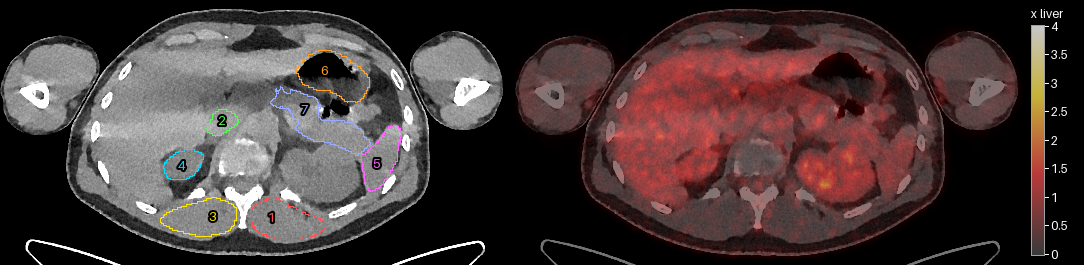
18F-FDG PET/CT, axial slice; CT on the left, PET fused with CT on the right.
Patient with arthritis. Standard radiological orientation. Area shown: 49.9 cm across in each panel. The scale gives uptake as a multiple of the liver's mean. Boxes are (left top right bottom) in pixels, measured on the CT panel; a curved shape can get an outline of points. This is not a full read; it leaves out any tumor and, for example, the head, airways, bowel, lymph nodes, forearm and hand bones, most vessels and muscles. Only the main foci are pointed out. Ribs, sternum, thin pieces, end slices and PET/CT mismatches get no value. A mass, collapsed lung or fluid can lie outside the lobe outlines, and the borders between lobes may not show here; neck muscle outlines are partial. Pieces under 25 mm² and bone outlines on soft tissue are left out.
Abdomen.
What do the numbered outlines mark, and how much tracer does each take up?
1: left paraspinal muscles, about 0.2 x liver
2: IVC, about 0.7 x liver
3: right paraspinal muscles, about 0.2 x liver
4: right kidney, about 1.1 x liver
5: spleen, about 0.8 x liver
6: stomach with its contents, about 0.2 x liver
7: pancreas, about 0.8 x liver
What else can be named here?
Left adrenal: (285 128 295 135)
Right adrenal: (202 136 217 142)
Left kidney: (281 145 358 199); about 1.2 x liver
Liver: outline 302,45 318,49 308,53 292,73 252,81 241,79 201,92 194,101 168,103 173,108 211,114 211,118 206,123 201,142 194,147 173,148 158,160 160,175 171,192 165,201 144,201 115,184 101,150 101,125 106,121 116,91 136,63 159,50 249,53 289,50; here 1.0 times the whole liver's mean
Aorta: (245 116 275 138); about 0.8 x liver
Portal or splenic vein: (284 109 297 127)
Left humerus: (454 77 489 105); about 0.2 x liver
Right humerus: (20 82 49 107); about 0.2 x liver
Vertebrae (parts of two levels): (235 139 258 147) and (224 186 231 196) and (255 186 263 198) and outline 252,189 258,199 253,201 244,212 242,228 239,227 241,217 238,206 227,197 232,191 243,197; about 0.5 x liver
Right ribs: (120 63 131 79) and (101 92 111 106) and (91 121 99 140) and (98 161 108 182) and (188 189 204 199) and (137 201 155 213)
Left ribs: (391 69 402 88) and (405 106 411 122) and (403 135 408 149) and (383 175 394 193) and (280 189 300 201) and (329 203 356 217)
On PET there is increased uptake at (306 182 313 186), in or next to the left kidney (up to 2.4 x liver).